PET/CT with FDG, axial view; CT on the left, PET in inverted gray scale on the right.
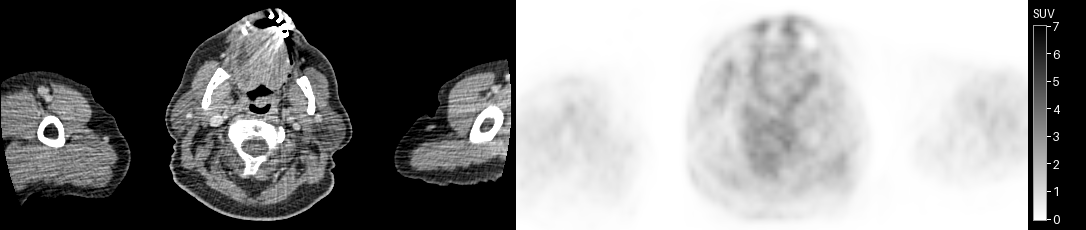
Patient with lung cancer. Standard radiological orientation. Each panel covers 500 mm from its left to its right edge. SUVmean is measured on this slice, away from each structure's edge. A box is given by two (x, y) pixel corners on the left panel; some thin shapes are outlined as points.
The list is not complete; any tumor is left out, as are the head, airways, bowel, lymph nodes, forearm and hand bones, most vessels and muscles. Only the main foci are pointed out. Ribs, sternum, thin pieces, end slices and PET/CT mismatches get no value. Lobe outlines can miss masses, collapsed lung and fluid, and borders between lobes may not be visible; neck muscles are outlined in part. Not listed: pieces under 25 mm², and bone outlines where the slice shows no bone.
Level of the upper cervical spine.
Left humerus, (470, 106)-(503, 143), SUVmean 1.1. The right humerus is at (37, 116)-(64, 147), SUVmean 0.9. Cervical vertebrae (parts of two levels) (229, 121)-(274, 146) and (278, 127)-(283, 141) and (238, 148)-(263, 173): SUVmean 2.8.